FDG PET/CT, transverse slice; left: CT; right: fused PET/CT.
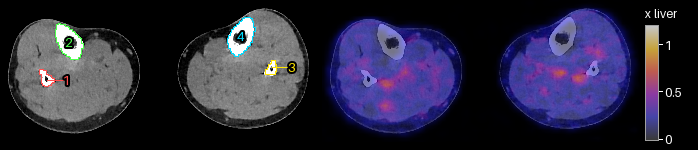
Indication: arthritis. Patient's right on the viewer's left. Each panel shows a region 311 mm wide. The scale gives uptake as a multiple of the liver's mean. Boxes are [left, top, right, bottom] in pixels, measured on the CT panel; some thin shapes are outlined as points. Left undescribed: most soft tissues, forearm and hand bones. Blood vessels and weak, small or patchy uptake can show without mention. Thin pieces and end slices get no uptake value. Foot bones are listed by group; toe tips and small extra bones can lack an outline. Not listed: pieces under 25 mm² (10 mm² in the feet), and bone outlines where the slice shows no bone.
Lower legs.
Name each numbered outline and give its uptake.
1: right fibula
2: right tibia, about 0.1 x liver
3: left fibula
4: left tibia, about 0.1 x liver